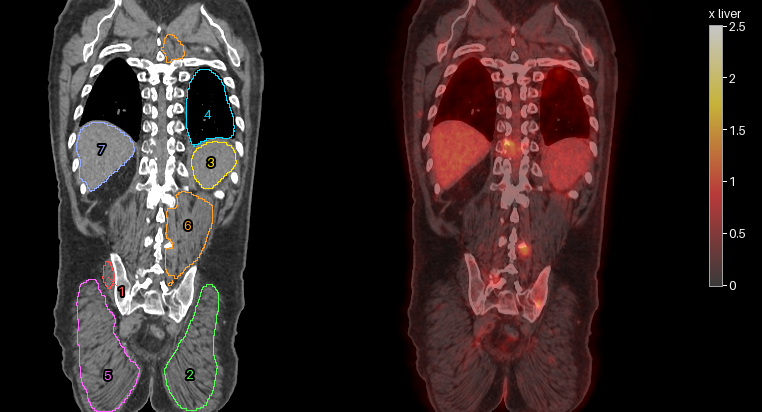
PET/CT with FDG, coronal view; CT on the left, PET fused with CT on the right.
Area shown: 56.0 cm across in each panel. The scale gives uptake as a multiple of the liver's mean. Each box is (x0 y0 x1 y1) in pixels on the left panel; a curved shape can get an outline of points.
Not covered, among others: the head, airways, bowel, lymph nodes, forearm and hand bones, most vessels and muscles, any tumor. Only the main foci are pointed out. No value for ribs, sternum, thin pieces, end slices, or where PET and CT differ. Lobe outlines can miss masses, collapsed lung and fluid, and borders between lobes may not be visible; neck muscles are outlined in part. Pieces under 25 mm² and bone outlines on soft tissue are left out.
The plane lies in the back part of the trunk.
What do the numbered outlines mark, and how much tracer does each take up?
1: right gluteus medius, mean uptake 0.2 times the liver's
2: left gluteus maximus, mean uptake 0.2 times the liver's
3: spleen, mean uptake 0.8 times the liver's
4: left lower lobe, mean uptake 0.4 times the liver's
5: right gluteus maximus, mean uptake 0.2 times the liver's
6: left deep back muscles, mean uptake 0.3 times the liver's
7: liver, mean uptake on this slice 0.9 times the whole liver's mean
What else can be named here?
Right lower lobe: (81 59 140 141); mean uptake 0.4 times the liver's
Right deep back muscles: (114 199 155 270) and (137 31 157 62); mean uptake 0.3 times the liver's
Left ilium: (176 267 195 314); mean uptake 0.7 times the liver's
Right ilium: (111 254 130 314); mean uptake 0.4 times the liver's
Sacrum: (127 274 183 322); mean uptake 0.4 times the liver's
Left scapula: outline 201,7 208,17 219,26 229,46 234,48 239,59 238,65 234,65 231,61 221,32 211,24 207,16 201,11; mean uptake 0.6 times the liver's
Right scapula: outline 115,0 119,0 119,3 115,7 115,11 112,13 110,17 105,18 104,21 100,23 98,28 98,36 93,45 92,53 85,61 85,44 91,43 96,39 98,23 102,20 104,16 109,15 113,11; mean uptake 0.6 times the liver's
Vertebrae (parts of 14 levels): (157 38 159 44) and (157 53 164 61) and (141 59 182 75) and (148 76 159 84) and (163 76 177 87) and (166 87 172 99) and (151 88 157 99) and (167 104 172 116) and (151 107 156 116) and (167 120 173 134) and (150 122 157 134) and (150 138 156 151) and (167 138 174 156) and (165 157 175 185) and (149 158 157 175) and (137 174 177 207) and (147 195 151 207) and (170 196 174 206) and (156 208 164 222) and (155 229 162 247) and (145 238 151 244) and (166 243 170 247) and (155 248 160 261) and (150 264 162 275); mean uptake 0.4 times the liver's
Right ribs: (100 44 130 56) and (126 57 139 66) and (90 65 102 75) and (137 72 146 81) and (82 85 91 96) and (142 88 149 97) and (143 104 150 113) and (74 106 82 119) and (143 122 149 131) and (69 133 75 147) and (142 142 148 151) and (73 158 78 171) and (139 158 147 173) and (81 183 85 193)
Left ribs: (183 57 224 69) and (178 72 189 81) and (224 78 233 87) and (173 88 183 97) and (229 95 238 106) and (173 103 182 113) and (236 117 243 129) and (175 122 183 131) and (236 141 241 156) and (176 142 184 150) and (177 163 188 176) and (231 172 235 182) and (213 191 223 197)